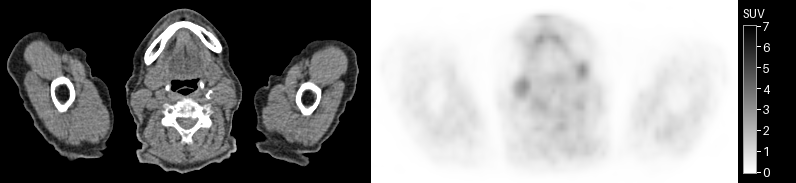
[18F]FDG PET/CT, transverse slice; CT on the left, PET in inverted gray scale on the right.
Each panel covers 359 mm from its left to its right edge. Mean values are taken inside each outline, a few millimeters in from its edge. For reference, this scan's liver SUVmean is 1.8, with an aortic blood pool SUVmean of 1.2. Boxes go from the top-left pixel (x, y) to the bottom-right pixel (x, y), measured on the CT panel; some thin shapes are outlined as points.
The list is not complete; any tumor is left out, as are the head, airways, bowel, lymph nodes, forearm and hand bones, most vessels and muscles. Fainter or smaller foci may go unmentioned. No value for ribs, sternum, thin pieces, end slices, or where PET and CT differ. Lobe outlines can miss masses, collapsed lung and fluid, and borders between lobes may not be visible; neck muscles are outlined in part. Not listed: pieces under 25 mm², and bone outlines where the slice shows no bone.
Level of the middle cervical spine.
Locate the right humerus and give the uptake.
At (51, 77) to (74, 112); SUVmean about 0.4.
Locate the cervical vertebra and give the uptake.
At (162, 101) to (212, 142); SUVmean about 1.6.
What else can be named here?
Left humerus: (296, 83) to (320, 116); SUVmean about 0.3
There is a focus of increased uptake at the level of the middle of the neck, left of the midline, in front of the spine (peak SUV 3.2 in this picture), at (207, 65) to (214, 75). Focal uptake at the level of the middle of the neck, right of the midline, in front of the spine, at (147, 80) to (157, 92): peak SUV 3.1 in this picture.